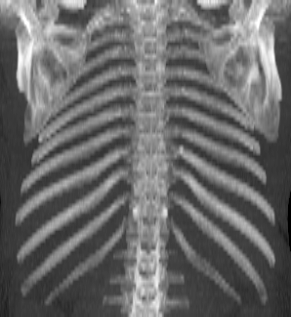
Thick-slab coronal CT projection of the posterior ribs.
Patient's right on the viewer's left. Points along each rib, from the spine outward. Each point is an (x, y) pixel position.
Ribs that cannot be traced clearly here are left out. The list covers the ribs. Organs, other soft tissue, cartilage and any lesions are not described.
Right 1st rib: (116, 9) (97, 18)
Left 1st rib: (174, 6) (194, 14)
Right 2nd rib: (118, 20) (98, 27)
Left 2nd rib: (175, 16) (198, 24)
Right 3rd rib: (120, 35) (99, 41)
Left 3rd rib: (178, 35) (198, 36)
Right 4th rib: (121, 51) (100, 60)
Left 4th rib: (179, 51) (200, 56)
Right 5th rib: (121, 71) (99, 81) (78, 93)
Left 5th rib: (179, 72) (199, 76) (220, 89)
Right 6th rib: (120, 90) (99, 101) (78, 110)
Left 6th rib: (177, 90) (199, 97) (220, 106)
Right 7th rib: (120, 112) (99, 119) (78, 130)
Left 7th rib: (178, 110) (199, 118) (220, 128)
Right 8th rib: (120, 131) (99, 140) (79, 152)
Left 8th rib: (178, 131) (200, 141) (221, 153)
Right 9th rib: (121, 151) (100, 166) (79, 179)
Left 9th rib: (179, 151) (200, 166) (220, 179)
Right 10th rib: (120, 173) (99, 194) (77, 208)
Left 10th rib: (179, 172) (199, 192) (219, 208)
Right 11th rib: (119, 203) (97, 223) (75, 240)
Left 11th rib: (178, 198) (198, 218) (217, 234)
Right 12th rib: (117, 235) (96, 258) (74, 274)
Left 12th rib: (176, 232) (195, 260) (216, 276)